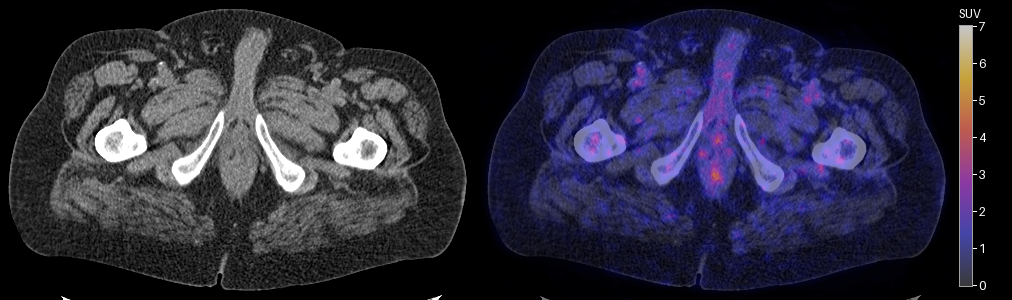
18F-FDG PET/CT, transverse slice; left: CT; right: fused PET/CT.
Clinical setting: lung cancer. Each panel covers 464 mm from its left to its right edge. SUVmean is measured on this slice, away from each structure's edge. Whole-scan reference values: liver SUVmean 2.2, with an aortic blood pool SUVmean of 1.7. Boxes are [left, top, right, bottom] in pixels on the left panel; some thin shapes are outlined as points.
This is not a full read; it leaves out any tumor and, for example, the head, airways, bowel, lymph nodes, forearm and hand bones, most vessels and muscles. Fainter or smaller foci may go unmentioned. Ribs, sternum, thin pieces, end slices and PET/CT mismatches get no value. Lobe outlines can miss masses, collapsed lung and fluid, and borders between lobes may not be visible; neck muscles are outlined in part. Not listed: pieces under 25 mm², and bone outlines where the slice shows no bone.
Pelvic level.
Left gluteus maximus [255, 193, 403, 252]: SUVmean 0.7. Right gluteus maximus [61, 176, 209, 243]: SUVmean 0.6. Left inferior pubic (ischiopubic) ramus and ischium outline 256,114 262,116 278,152 302,168 303,180 297,189 286,190 276,180 275,171 256,133: SUVmean 1.2. Right inferior pubic (ischiopubic) ramus and ischium, outline 221,111 222,130 211,152 188,183 179,183 172,172 173,162 194,153 203,144, SUVmean 1.5. Left femur [334, 128, 386, 169]: SUVmean 1.4. Right femur [95, 119, 145, 162]: SUVmean 1.4.